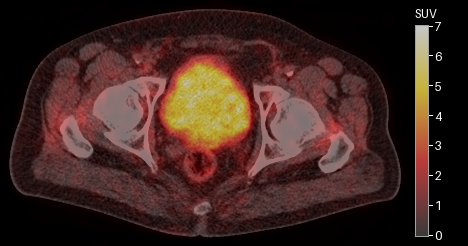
18F-FDG PET/CT, transverse slice; fused image.
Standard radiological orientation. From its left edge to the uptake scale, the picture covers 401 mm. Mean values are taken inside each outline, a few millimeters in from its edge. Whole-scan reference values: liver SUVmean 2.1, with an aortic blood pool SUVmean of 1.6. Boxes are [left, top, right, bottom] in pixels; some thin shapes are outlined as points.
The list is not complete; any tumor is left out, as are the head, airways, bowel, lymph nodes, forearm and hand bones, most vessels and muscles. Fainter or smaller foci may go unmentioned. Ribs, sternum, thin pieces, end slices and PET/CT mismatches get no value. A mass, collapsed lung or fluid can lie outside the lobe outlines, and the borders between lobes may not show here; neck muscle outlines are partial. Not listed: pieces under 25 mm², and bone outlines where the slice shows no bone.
The slice passes through the pelvis.
The bladder is at [161, 56, 249, 144], SUV up to 6.6 here. The left femoral artery is at [284, 65, 294, 75]. Right external iliac or femoral artery at [133, 55, 141, 63]. Left femoral vein at [273, 68, 283, 81]. Right external iliac or femoral vein at [142, 59, 152, 71]. Left gluteus maximus, [225, 162, 377, 217], mean SUV 0.6. Right gluteus maximus, [39, 149, 171, 215], mean SUV 0.6. The right gluteus medius is at [45, 98, 61, 134], mean SUV 1.5. Left iliopsoas muscle, [288, 67, 328, 94], mean SUV 0.9. Right iliopsoas muscle, [93, 52, 130, 77], mean SUV 0.9. Left pelvic bone around the acetabulum outline 253,84 275,85 287,92 283,103 269,108 267,120 272,121 275,132 282,139 297,144 300,151 292,157 265,164 250,177 248,172 255,164 262,144 261,110 253,94: mean SUV 0.9. Right pelvic bone around the acetabulum, outline 142,76 166,79 163,91 155,99 147,127 147,146 154,161 152,168 143,158 107,137 111,130 123,130 133,121 139,99 124,84, mean SUV 0.9. Coccyx or lowest sacrum at [195, 202, 209, 214]. Left femur, [270, 97, 353, 171], mean SUV 0.5. Right femur [60, 84, 142, 156]: mean SUV 0.6.